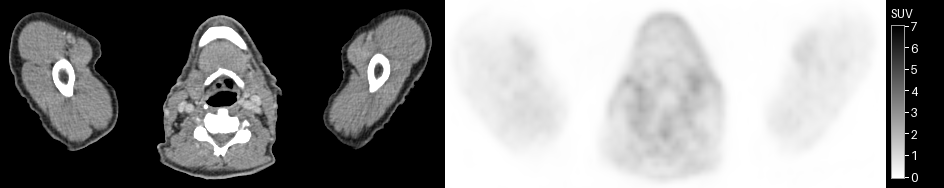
FDG PET/CT, axial slice; left: CT; right: PET, darker meaning more uptake.
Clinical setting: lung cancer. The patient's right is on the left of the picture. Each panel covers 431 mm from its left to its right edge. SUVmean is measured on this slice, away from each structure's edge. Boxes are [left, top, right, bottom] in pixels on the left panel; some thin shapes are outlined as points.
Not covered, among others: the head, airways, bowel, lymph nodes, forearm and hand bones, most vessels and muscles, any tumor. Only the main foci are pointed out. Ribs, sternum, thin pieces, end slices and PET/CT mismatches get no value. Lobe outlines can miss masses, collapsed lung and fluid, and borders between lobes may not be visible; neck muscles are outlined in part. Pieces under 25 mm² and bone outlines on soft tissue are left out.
Level of the middle cervical spine.
The left humerus is at [368, 53, 389, 92], SUVmean 0.7. Right humerus [52, 58, 74, 96]: SUVmean 0.8. Cervical vertebrae (parts of two levels) [206, 109, 238, 131] and [194, 128, 207, 136] and [239, 131, 249, 133] and [196, 134, 249, 155]: SUVmean 1.7.